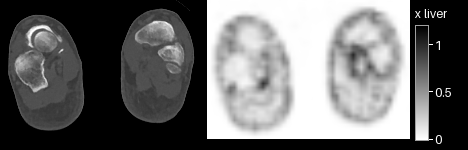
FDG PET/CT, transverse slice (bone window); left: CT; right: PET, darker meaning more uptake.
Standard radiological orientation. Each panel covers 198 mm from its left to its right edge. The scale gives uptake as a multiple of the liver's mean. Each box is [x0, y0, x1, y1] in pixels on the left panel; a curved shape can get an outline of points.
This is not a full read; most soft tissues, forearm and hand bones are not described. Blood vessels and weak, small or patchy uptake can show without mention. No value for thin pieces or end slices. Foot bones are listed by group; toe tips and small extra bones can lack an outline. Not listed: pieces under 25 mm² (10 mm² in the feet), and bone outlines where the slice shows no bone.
Ankle or foot level.
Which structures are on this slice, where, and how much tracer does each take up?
On this slice:
Left tarsal bones: [135, 20, 183, 75]; about 0.2 x liver
Right tarsal bones: [15, 25, 62, 93]; about 0.1 x liver